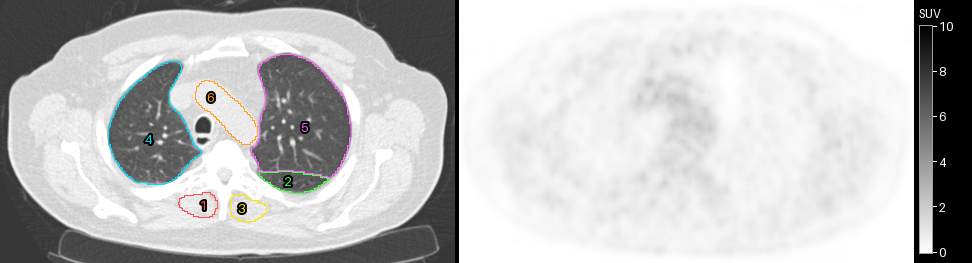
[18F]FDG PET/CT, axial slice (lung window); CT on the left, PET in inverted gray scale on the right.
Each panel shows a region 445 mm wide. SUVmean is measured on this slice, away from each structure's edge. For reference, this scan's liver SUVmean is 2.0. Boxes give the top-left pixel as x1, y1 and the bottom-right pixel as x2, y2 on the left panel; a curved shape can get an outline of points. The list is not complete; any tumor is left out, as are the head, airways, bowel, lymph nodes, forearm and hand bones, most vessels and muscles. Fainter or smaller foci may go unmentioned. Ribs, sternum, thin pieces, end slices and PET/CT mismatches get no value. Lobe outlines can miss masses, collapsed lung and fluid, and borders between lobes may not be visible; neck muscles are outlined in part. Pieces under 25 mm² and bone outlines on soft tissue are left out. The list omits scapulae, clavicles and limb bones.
Chest.
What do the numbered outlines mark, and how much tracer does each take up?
1: right deep back muscles, SUVmean about 0.8
2: left lower lobe, SUVmean about 0.5, well below the liver
3: left deep back muscles, SUVmean about 0.7
4: right upper lobe, SUVmean about 0.5, well below the liver
5: left upper lobe, SUVmean about 0.4, well below the liver
6: aorta, SUVmean about 1.7, similar to the liver
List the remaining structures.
Sternum: x1=197 y1=37 x2=247 y2=59
Vertebrae (parts of two levels): x1=209 y1=140 x2=242 y2=164 and x1=186 y1=165 x2=219 y2=195 and outline 231,166 238,170 238,176 243,182 258,191 261,196 258,199 251,198 236,187 229,187 229,180 232,176 and x1=217 y1=190 x2=228 y2=219; SUVmean about 1.1
Right ribs: x1=122 y1=57 x2=160 y2=90 and x1=98 y1=123 x2=113 y2=170 and outline 203,159 207,161 206,171 201,176 195,176 183,191 176,190 161,197 142,196 136,191 169,184 196,169
Left ribs: x1=275 y1=40 x2=298 y2=53 and x1=344 y1=88 x2=358 y2=124 and outline 352,158 354,162 351,170 343,184 331,196 318,202 305,204 315,200 322,189 331,185 and outline 246,161 249,169 280,192 285,202 295,204 287,205 280,199 264,195 242,174 242,166